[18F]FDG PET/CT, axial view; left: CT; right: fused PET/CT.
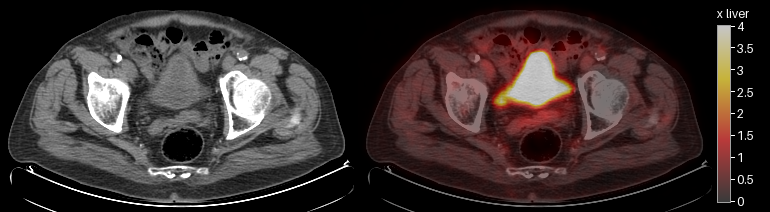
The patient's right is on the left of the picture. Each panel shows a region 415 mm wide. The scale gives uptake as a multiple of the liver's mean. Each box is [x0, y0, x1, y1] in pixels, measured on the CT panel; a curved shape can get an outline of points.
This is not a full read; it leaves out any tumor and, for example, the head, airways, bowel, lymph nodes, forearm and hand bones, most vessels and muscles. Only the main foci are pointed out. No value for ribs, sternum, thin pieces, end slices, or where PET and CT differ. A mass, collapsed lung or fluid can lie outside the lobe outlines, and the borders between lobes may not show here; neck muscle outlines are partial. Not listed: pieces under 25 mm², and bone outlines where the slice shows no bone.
The slice passes through the pelvis.
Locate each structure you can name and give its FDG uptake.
| Structure | Location | Uptake |
|---|---|---|
| urinary bladder | [149, 57, 208, 106] | peak above 4 times the liver's mean, the top of the scale |
| left external iliac or femoral artery | [236, 50, 247, 60] | - |
| right external iliac or femoral artery | [111, 53, 121, 62] | - |
| left external iliac or femoral vein | [222, 56, 235, 70] | - |
| right external iliac or femoral vein | [121, 61, 135, 78] | - |
| left gluteus maximus | [210, 137, 315, 180] | mean uptake 0.3 times the liver's |
| right gluteus maximus | outline 41,130 112,151 139,166 145,172 146,179 131,180 49,153 40,145 | mean uptake 0.3 times the liver's |
| left gluteus medius | [284, 130, 296, 137] | - |
| right gluteus medius | [34, 77, 68, 131] | mean uptake 0.5 times the liver's |
| left gluteus minimus | outline 287,96 288,108 286,112 274,124 269,125 269,121 | - |
| right gluteus minimus | outline 68,73 73,76 76,94 96,123 95,126 79,120 67,107 63,98 63,87 | mean uptake 0.4 times the liver's |
| left iliopsoas | [239, 54, 278, 75] | mean uptake 0.4 times the liver's |
| right iliopsoas | [78, 51, 122, 79] | mean uptake 0.5 times the liver's |
| left ilium and acetabulum | [220, 71, 263, 139] | mean uptake 0.2 times the liver's |
| right ilium and acetabulum | [87, 72, 128, 132] | mean uptake 0.4 times the liver's |
| sacrum | [148, 166, 207, 177] | - |
| left femur | [233, 79, 270, 115] | mean uptake 0.1 times the liver's |
On PET there is increased uptake at [136, 51, 214, 107], in or next to the urinary bladder (peak above 4 times the liver's mean, the top of the scale).